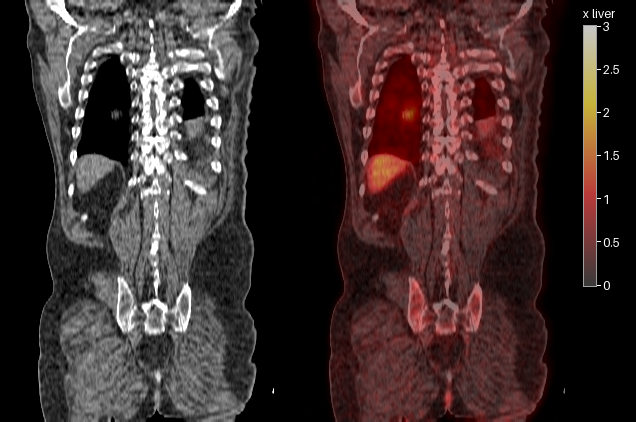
[18F]FDG PET/CT, coronal slice; left: CT; right: fused PET/CT.
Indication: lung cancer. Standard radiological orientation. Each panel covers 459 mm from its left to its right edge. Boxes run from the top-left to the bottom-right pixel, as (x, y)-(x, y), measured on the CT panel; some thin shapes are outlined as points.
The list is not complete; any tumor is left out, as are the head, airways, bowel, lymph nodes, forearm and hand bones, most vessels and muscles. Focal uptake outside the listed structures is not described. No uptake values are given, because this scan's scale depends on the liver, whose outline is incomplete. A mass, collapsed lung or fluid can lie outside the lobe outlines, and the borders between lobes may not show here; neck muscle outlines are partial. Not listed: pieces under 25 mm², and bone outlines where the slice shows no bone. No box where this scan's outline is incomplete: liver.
The plane lies in the back part of the trunk.
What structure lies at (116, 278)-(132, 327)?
Right ilium.
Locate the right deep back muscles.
At (112, 200)-(153, 299) and (127, 19)-(148, 62).
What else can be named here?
Sacrum and coccyx: (128, 288)-(182, 333) and (155, 372)-(159, 380)
Left deep back muscles: (160, 181)-(208, 302) and (154, 19)-(174, 68)
Left ilium: (176, 284)-(190, 327)
Left gluteus maximus: (168, 297)-(227, 412)
Right lower lobe: (77, 69)-(130, 165)
Vertebrae (parts of 15 levels): (149, 19)-(152, 27) and (150, 34)-(153, 43) and (150, 47)-(154, 58) and (133, 53)-(139, 62) and (168, 53)-(172, 58) and (145, 59)-(158, 71) and (135, 69)-(172, 83) and (138, 81)-(150, 96) and (154, 81)-(170, 99) and (139, 97)-(149, 112) and (156, 97)-(170, 115) and (138, 113)-(151, 133) and (156, 116)-(172, 133) and (137, 134)-(169, 152) and (140, 153)-(164, 174) and (164, 153)-(172, 162) and (166, 172)-(170, 180) and (138, 175)-(145, 183) and (146, 178)-(160, 193) and (141, 188)-(145, 199) and (154, 200)-(158, 218) and (152, 222)-(159, 237) and (151, 241)-(156, 255) and (154, 272)-(159, 280)
Right gluteus medius: (94, 269)-(115, 305)
Right scapula: outline (48, 0) (63, 0) (67, 15) (77, 25) (88, 25) (89, 28) (93, 28) (95, 25) (95, 30) (83, 30) (82, 33) (78, 33) (71, 44) (67, 59) (69, 105) (61, 105) (59, 88) (63, 88) (67, 80) (67, 53) (71, 38) (76, 33) (76, 28) (73, 24) (67, 24) (66, 21) (63, 21) (58, 12) (53, 12) (51, 6) (48, 5) and (112, 25)-(115, 33) and (105, 31)-(110, 33)
Right ribs: (94, 44)-(121, 55) and (122, 53)-(131, 58) and (85, 63)-(94, 68) and (127, 69)-(133, 74) and (81, 75)-(89, 83) and (131, 81)-(136, 90) and (78, 91)-(86, 99) and (134, 100)-(138, 105) and (75, 109)-(82, 118) and (133, 116)-(137, 121) and (72, 128)-(78, 137) and (133, 131)-(137, 140) and (70, 150)-(75, 165) and (132, 153)-(137, 158) and (129, 175)-(135, 187) and (68, 184)-(71, 196) and (82, 216)-(85, 218)
Right upper lobe: (96, 56)-(121, 77)
Left scapula: outline (215, 25) (218, 25) (218, 27) (212, 34) (211, 43) (213, 47) (216, 47) (222, 59) (223, 77) (218, 77) (215, 71) (215, 69) (220, 68) (220, 59) (215, 49) (209, 49) (208, 34) (200, 33) (199, 37) (193, 37) (196, 31) (202, 31) (203, 28) (204, 31) (205, 28) (214, 28) and outline (237, 0) (239, 0) (239, 5) (236, 9) (236, 12) (234, 13) (234, 15) (231, 15) (230, 18) (227, 18) (225, 21) (226, 16) (230, 12) (231, 6) (233, 5) (233, 3) (236, 3)
Left ribs: (181, 50)-(203, 55) and (174, 63)-(209, 71) and (171, 81)-(181, 90) and (203, 81)-(212, 90) and (171, 97)-(178, 105) and (209, 97)-(217, 108) and (171, 116)-(180, 121) and (212, 116)-(220, 127) and (171, 131)-(180, 140) and (212, 138)-(219, 146) and (176, 150)-(183, 158) and (213, 163)-(220, 171) and (186, 181)-(204, 193)
Right gluteus maximus: (59, 300)-(145, 421)
Left lower lobe: (181, 78)-(204, 118)